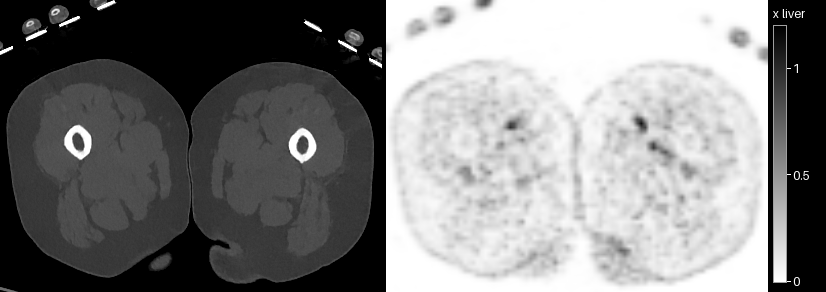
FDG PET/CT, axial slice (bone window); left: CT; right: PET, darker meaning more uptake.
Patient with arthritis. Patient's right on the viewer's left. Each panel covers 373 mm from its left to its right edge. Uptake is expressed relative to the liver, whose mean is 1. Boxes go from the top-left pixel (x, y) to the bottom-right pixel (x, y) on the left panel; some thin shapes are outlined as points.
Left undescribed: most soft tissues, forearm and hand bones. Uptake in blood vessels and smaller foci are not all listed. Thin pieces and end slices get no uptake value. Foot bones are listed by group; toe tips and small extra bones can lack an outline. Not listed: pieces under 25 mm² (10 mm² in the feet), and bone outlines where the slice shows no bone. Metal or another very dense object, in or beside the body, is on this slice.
Thighs.
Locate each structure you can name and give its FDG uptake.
Left gluteus maximus (301, 196) to (321, 229): about 0.2 x liver. Left femur, (289, 126) to (318, 163), about 0.1 x liver. The right femur is at (64, 123) to (92, 160), about 0.1 x liver.